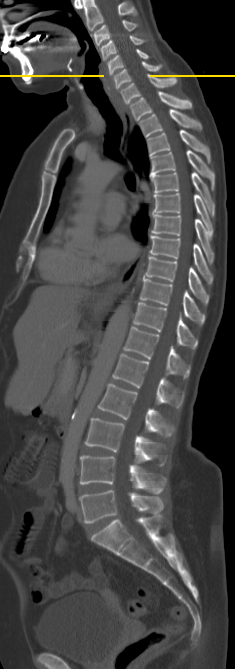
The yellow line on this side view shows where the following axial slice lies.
Level: C6.
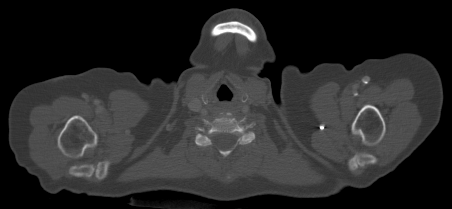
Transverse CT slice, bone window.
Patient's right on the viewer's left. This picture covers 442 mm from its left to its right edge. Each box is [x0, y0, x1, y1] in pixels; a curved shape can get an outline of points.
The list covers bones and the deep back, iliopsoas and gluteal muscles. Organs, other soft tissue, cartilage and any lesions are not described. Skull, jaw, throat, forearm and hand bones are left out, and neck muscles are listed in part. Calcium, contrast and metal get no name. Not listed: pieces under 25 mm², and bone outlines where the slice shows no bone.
Labeled structures:
- C6 vertebra: [203, 117, 245, 133] and [241, 134, 254, 143] and [197, 141, 210, 145] and [246, 123, 254, 128]
- Part of C7: [195, 134, 210, 142] and [220, 150, 231, 157]
- Left clavicle: [346, 157, 357, 171]
- Right clavicle: [95, 161, 112, 179]
- Left humerus: [350, 104, 385, 146]
- Right humerus: [57, 115, 98, 158]
- Left scapula: [354, 151, 377, 166]
- Right scapula: [68, 163, 95, 177]
- Left deep back muscles (part): [234, 150, 257, 173]
- Right deep back muscles (part): [189, 150, 217, 173]